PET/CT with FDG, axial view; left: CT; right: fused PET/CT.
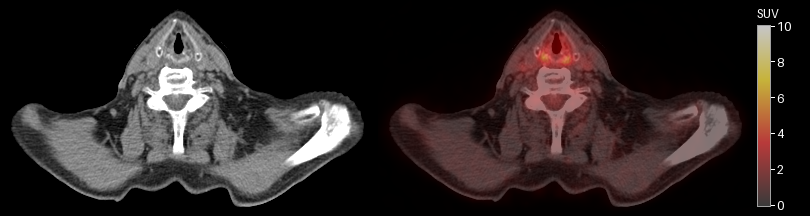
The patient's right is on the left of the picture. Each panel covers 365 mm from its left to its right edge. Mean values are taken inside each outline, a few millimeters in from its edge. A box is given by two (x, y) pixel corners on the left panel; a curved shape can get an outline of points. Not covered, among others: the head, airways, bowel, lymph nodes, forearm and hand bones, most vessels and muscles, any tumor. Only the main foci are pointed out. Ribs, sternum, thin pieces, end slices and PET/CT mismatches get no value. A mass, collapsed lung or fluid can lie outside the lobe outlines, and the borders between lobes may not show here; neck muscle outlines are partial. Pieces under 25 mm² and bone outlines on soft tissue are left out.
The slice passes through the lower neck.
Left paraspinal muscles (part) (186, 122)-(212, 154): mean SUV 0.8. The right paraspinal muscles (part) are at (142, 117)-(169, 151), mean SUV 0.8. Left clavicle: (296, 106)-(318, 120). The left scapula is at outline (334, 106) (345, 108) (348, 133) (327, 151) (293, 165) (284, 163) (317, 134) (322, 127) (324, 112), mean SUV 0.5. Cervical vertebrae (parts of three levels) at (162, 68)-(185, 79) and outline (186, 69) (192, 72) (191, 88) (209, 86) (212, 90) (195, 94) (166, 93) (161, 99) (167, 110) (151, 108) (148, 103) (154, 100) (145, 88) (160, 90) (160, 72) (166, 83) (181, 85) (185, 82) (183, 74) and outline (199, 92) (209, 97) (193, 110) (185, 111) (182, 151) (173, 151) (174, 123) (168, 111) (181, 111).
Focal uptake in the lower neck, near the midline, next to the spine, at (160, 46)-(172, 64): SUV up to 5.4 here. There is a focus of increased uptake in the lower neck, left of the midline, in front of the spine (SUV up to 4.9 here), at (181, 43)-(194, 65).